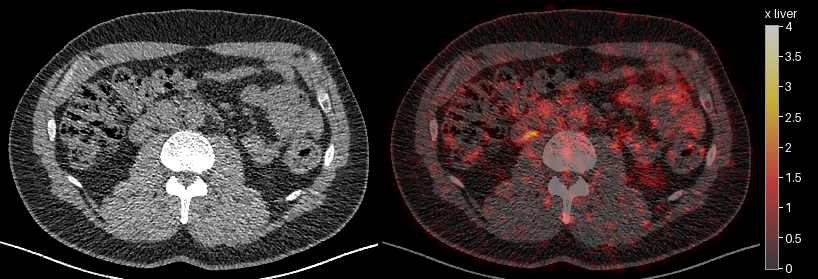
FDG PET/CT, axial view; CT on the left, PET fused with CT on the right.
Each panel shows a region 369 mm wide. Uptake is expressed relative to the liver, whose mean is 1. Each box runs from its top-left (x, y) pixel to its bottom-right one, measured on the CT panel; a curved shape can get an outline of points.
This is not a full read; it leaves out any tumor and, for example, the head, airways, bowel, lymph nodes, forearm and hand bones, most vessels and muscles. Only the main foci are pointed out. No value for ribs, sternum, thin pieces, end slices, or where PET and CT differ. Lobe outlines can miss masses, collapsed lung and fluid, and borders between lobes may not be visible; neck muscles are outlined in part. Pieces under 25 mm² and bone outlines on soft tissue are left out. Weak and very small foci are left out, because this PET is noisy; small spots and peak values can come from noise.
Abdominal level.
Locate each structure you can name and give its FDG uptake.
Anatomy and uptake:
- Aorta: (185, 110) to (204, 128); about 0.7 x liver
- IVC: (158, 115) to (180, 128)
- Left paraspinal muscles: (193, 195) to (263, 244); about 0.2 x liver
- Right paraspinal muscles: (103, 193) to (178, 238); about 0.2 x liver
- Left psoas muscle: (213, 136) to (243, 184); about 0.2 x liver
- Right psoas muscle: (131, 138) to (161, 183); about 0.4 x liver
- Vertebrae (parts of two levels): (160, 131) to (213, 170) and (167, 178) to (175, 192) and (196, 181) to (206, 194) and outline (176, 182) (183, 185) (185, 190) (190, 185) (198, 184) (201, 191) (201, 194) (193, 195) (189, 199) (187, 220) (184, 223) (180, 221) (182, 201) (178, 195) (171, 192); about 0.5 x liver
- Right ribs: (48, 121) to (55, 140) and (68, 176) to (81, 186)
- Left ribs: (325, 145) to (333, 164) and (287, 191) to (300, 200)
Further areas of uptake in the abdomen or pelvis: (143, 131) to (154, 138); up to 2.9 x liver.